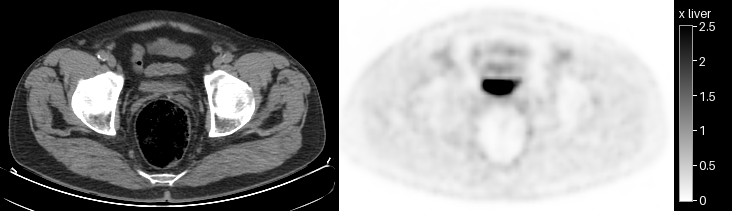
[18F]FDG PET/CT, axial view; CT on the left, PET in inverted gray scale on the right.
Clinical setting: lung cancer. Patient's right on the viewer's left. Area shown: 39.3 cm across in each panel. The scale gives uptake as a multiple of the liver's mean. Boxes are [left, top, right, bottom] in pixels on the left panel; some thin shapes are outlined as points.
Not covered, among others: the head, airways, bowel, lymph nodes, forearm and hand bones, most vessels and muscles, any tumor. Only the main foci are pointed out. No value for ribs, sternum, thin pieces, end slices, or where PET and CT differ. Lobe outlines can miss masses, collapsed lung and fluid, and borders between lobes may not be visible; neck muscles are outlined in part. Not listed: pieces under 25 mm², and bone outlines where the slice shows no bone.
Pelvis.
Anatomy and uptake:
Urinary bladder: [140, 83, 178, 91]; peak above 2.5 times the liver's mean, the top of the scale
Left external iliac or femoral artery: [221, 53, 232, 62]
Right external iliac or femoral artery: [97, 51, 106, 60]
Left external iliac or femoral vein: [212, 57, 221, 67]
Right external iliac or femoral vein: [107, 56, 115, 67]
Left gluteus maximus: [185, 132, 298, 185]; mean uptake 0.2 times the liver's
Right gluteus maximus: [42, 137, 139, 187]; mean uptake 0.3 times the liver's
Left gluteus medius: [262, 94, 301, 135]; mean uptake 0.3 times the liver's
Right gluteus medius: [28, 88, 60, 134]; mean uptake 0.3 times the liver's
Left gluteus minimus: outline 275,86 280,86 283,90 279,101 259,125 252,128 253,120; mean uptake 0.3 times the liver's
Right gluteus minimus: [53, 87, 80, 125]; mean uptake 0.4 times the liver's
Left iliopsoas: [226, 54, 275, 77]; mean uptake 0.3 times the liver's
Right iliopsoas: [59, 51, 103, 75]; mean uptake 0.3 times the liver's
Left ilium and acetabulum: [205, 71, 254, 136]; mean uptake 0.2 times the liver's
Right ilium and acetabulum: [72, 72, 122, 134]; mean uptake 0.2 times the liver's
Sacrum: [138, 171, 171, 184] and [177, 172, 185, 178]
Left femur: [216, 86, 243, 112]; mean uptake 0.1 times the liver's
Right femur: [91, 87, 105, 106]